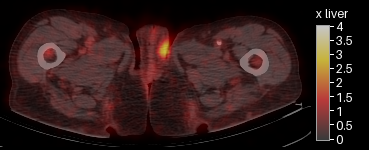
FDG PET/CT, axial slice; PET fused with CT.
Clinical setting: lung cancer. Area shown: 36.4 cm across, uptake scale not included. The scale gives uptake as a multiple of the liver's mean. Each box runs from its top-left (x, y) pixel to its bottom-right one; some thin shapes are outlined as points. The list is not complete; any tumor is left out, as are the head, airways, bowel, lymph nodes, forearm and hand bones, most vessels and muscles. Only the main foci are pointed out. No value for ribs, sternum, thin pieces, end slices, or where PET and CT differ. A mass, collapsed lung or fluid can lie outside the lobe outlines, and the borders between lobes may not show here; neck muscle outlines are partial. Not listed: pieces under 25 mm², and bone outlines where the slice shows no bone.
Level of the upper thighs, below the pelvic bones.
Left gluteus maximus, (214, 85) to (257, 114), about 0.4 x liver. Right gluteus maximus, (47, 88) to (90, 117), about 0.4 x liver. The left femur is at (240, 48) to (268, 75), about 0.5 x liver. The right femur is at (37, 42) to (64, 68), about 0.6 x liver.
A focus of increased uptake lies in the region below the hip bones, left of the midline, at (160, 42) to (168, 55); up to 2.9 x liver.